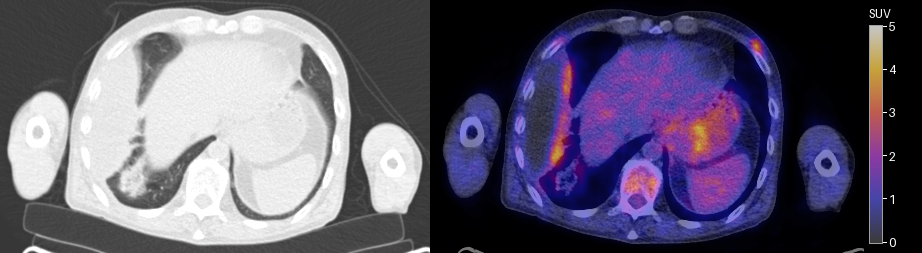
18F-FDG PET/CT, axial view (lung window); CT on the left, PET fused with CT on the right.
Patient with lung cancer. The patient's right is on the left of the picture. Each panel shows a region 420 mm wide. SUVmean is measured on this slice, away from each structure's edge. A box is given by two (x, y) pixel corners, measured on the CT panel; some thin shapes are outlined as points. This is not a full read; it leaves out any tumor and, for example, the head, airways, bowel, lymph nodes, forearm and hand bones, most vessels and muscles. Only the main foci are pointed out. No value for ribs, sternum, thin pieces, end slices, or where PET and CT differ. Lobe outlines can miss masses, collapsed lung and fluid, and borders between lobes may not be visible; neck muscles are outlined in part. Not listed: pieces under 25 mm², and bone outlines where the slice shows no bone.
Level of the lung bases and upper abdomen.
[{"structure": "liver", "location": "(142, 44)-(278, 162)", "uptake": "SUVmean 1.5"}, {"structure": "left lower lobe", "location": "outline (310, 84) (332, 87) (335, 126) (331, 156) (322, 182) (314, 196) (291, 216) (250, 219) (239, 213) (230, 191) (230, 150) (234, 161) (232, 183) (237, 196) (261, 215) (280, 215) (294, 209) (320, 177) (326, 157) (326, 121) (315, 101) (295, 88)"}, {"structure": "right lower lobe", "location": "outline (210, 135) (215, 139) (188, 164) (182, 182) (168, 202) (155, 208) (135, 208) (124, 205) (114, 196) (144, 192) (147, 189) (145, 175) (150, 174) (143, 171) (151, 161) (153, 166) (166, 166) (187, 147) and (138, 84)-(152, 106) and (127, 174)-(136, 189)", "uptake": "SUVmean 0.6"}, {"structure": "right middle lobe", "location": "(136, 32)-(185, 88)", "uptake": "SUVmean 0.4"}, {"structure": "left upper lobe", "location": "(295, 44)-(331, 86)"}, {"structure": "spleen", "location": "(252, 153)-(315, 213)", "uptake": "SUVmean 1.9"}, {"structure": "stomach", "location": "(229, 89)-(306, 162)", "uptake": "SUVmean 2.5; in or next to it: peak SUV 4.2 in this picture"}, {"structure": "aorta", "location": "(207, 140)-(228, 160)", "uptake": "SUVmean 1.3"}, {"structure": "inferior vena cava", "location": "(190, 118)-(198, 129)"}, {"structure": "left deep back muscles", "location": "(206, 218)-(249, 237)", "uptake": "SUVmean 0.8"}, {"structure": "right deep back muscles", "location": "(156, 214)-(195, 233)", "uptake": "SUVmean 0.8"}, {"structure": "left humerus", "location": "(381, 150)-(404, 176)", "uptake": "SUVmean 0.6"}, {"structure": "right humerus", "location": "(26, 116)-(49, 147)", "uptake": "SUVmean 0.7"}, {"structure": "sternum", "location": "(217, 22)-(231, 32)"}, {"structure": "vertebrae (parts of two levels)", "location": "(175, 161)-(226, 220) and (195, 230)-(202, 239)", "uptake": "SUVmean 2.4"}, {"structure": "right ribs", "location": "(107, 43)-(126, 57) and (89, 80)-(98, 99) and (81, 117)-(91, 132) and (82, 149)-(89, 168) and (95, 186)-(108, 205) and (141, 209)-(163, 216)"}, {"structure": "left ribs", "location": "(320, 52)-(335, 74) and (335, 98)-(343, 119) and (333, 137)-(339, 154) and (323, 169)-(331, 188) and (292, 204)-(309, 222) and (244, 220)-(265, 227)"}]
There is a focus of increased uptake in the chest, right of the midline, next to the right middle lobe (peak SUV 3.4 in this picture), at (134, 65)-(138, 86).